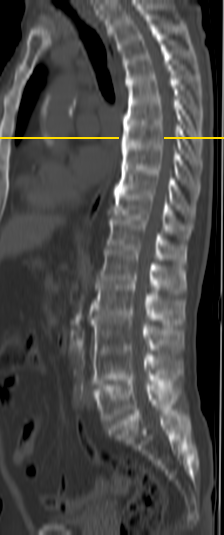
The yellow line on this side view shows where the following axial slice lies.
The slice is at T8.
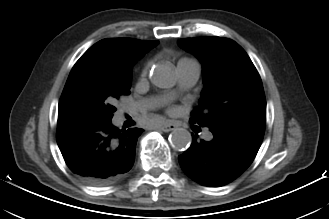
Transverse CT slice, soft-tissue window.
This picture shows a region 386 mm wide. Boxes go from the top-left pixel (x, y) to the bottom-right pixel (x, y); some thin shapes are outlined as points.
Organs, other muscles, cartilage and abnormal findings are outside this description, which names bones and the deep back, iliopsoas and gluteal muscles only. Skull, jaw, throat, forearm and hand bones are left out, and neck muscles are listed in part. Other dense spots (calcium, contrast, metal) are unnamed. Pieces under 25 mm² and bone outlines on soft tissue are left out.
On this slice:
Part of T7: (152, 188) to (157, 200)
T8 vertebra: (141, 132) to (171, 170) and (129, 174) to (182, 190)
Left 5th rib: (250, 53) to (265, 78)
Left 6th rib: (266, 103) to (273, 126)
Left 7th rib: (253, 141) to (268, 168)
Left 8th rib: (200, 187) to (229, 194)
Right 5th rib: (68, 43) to (88, 67)
Right 6th rib: (50, 101) to (56, 126)
Right 7th rib: (51, 140) to (65, 173)
Right 8th rib: (79, 185) to (113, 194)
Sternum: (153, 26) to (181, 38)
Left scapula: (265, 151) to (286, 168)
Left deep back muscles: (160, 187) to (192, 200)
Right deep back muscles: (119, 185) to (150, 199)